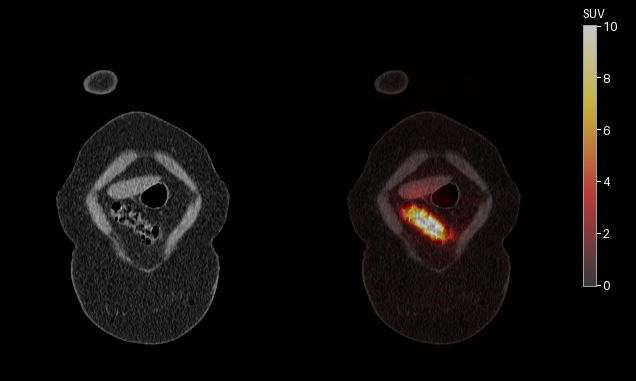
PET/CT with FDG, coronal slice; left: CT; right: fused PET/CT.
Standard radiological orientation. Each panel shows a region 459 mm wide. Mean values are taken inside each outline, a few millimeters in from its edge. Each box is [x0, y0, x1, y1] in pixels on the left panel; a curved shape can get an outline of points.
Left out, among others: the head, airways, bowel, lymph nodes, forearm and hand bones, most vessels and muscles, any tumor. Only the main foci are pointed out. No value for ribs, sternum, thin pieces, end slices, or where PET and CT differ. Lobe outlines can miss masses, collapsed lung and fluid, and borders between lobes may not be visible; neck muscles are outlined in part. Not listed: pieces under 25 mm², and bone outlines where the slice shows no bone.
The plane lies in the front part of the trunk.
The liver is at [107, 175, 160, 198] and [93, 193, 96, 198], SUVmean 1.4. Stomach, [139, 182, 169, 207], SUVmean 0.6.
Further areas of uptake in the abdomen or pelvis: [112, 205, 157, 239]; peak above SUV 10, the top of the scale.